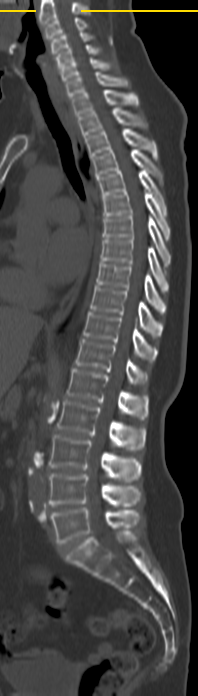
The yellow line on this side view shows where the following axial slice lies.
The slice is at C2.
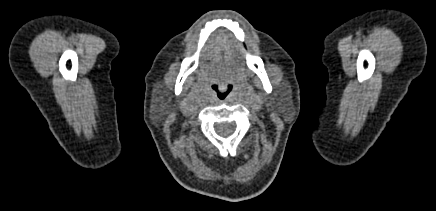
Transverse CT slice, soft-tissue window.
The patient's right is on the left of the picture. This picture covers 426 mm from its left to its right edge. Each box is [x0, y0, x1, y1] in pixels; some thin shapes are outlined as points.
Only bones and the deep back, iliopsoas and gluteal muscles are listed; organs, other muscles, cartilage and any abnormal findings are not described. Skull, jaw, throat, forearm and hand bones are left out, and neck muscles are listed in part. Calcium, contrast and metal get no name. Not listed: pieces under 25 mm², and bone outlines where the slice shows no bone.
C2 vertebra at [199, 104, 247, 155]. The left humerus is at [357, 49, 374, 81]. The right humerus is at [59, 49, 77, 80].